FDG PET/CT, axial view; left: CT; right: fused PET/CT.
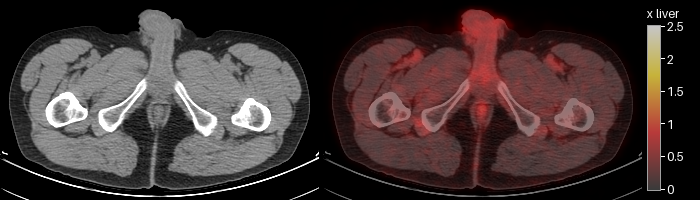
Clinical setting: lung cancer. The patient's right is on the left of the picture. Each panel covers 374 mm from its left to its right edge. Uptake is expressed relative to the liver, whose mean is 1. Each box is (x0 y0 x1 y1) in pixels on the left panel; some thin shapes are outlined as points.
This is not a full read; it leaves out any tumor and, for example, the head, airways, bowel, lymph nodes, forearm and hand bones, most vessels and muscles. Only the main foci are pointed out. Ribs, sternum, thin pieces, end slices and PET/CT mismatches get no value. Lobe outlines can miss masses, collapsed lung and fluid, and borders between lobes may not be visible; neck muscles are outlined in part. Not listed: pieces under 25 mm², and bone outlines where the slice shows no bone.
Pelvic level.
Structures:
Left gluteus maximus: (174 138 276 173); mean uptake 0.2 times the liver's
Right gluteus maximus: (35 130 136 173); mean uptake 0.2 times the liver's
Right iliopsoas: (70 75 82 93)
Left inferior pubic (ischiopubic) ramus and ischium: outline 175,81 182,85 194,104 216,118 216,124 208,135 196,128 185,103 173,87; mean uptake 0.2 times the liver's
Right inferior pubic (ischiopubic) ramus and ischium: outline 144,79 145,88 123,114 118,125 112,131 105,130 99,122 99,112 124,101; mean uptake 0.2 times the liver's
Left femur: (231 98 270 131); mean uptake 0.3 times the liver's
Right femur: (45 92 87 127); mean uptake 0.3 times the liver's